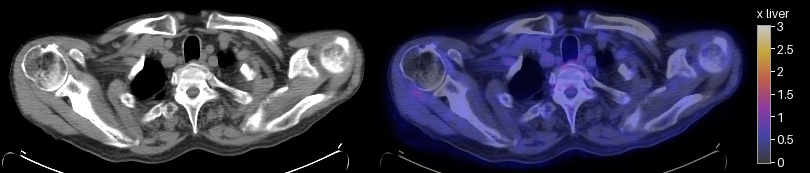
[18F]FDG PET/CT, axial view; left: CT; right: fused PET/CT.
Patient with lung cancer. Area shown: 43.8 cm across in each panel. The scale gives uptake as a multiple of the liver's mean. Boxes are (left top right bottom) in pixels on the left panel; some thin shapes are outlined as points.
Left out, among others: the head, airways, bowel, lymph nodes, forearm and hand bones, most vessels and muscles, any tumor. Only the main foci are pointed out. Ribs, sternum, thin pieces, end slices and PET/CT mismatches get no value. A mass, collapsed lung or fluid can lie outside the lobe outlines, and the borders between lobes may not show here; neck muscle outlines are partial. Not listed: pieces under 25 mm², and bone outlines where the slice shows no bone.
Level of the thoracic inlet.
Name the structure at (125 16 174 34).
Right clavicle, mean uptake 0.2 times the liver's.
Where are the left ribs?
At (240 65 252 80) and outline 211,77 229,87 244,92 250,98 249,101 246,103 238,102 229,90 212,83.
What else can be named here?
Right ribs: (130 59 142 77) and (171 75 175 84) and (122 94 134 107) and (146 105 160 119)
Left humerus: (321 39 347 73); mean uptake 0.5 times the liver's
Vertebrae (parts of three levels): (177 63 209 78) and outline 180,80 204,81 218,95 217,98 207,99 199,107 195,120 196,132 193,131 186,108 175,99 and (163 103 175 116); mean uptake 0.7 times the liver's
Left clavicle: (209 18 276 42); mean uptake 0.2 times the liver's
Right upper lobe: (134 61 163 96); mean uptake 0.2 times the liver's
Right humerus: (22 45 67 90); mean uptake 0.2 times the liver's
Left deep back muscles: (199 103 223 129); mean uptake 0.3 times the liver's
Right deep back muscles: (164 106 187 133); mean uptake 0.3 times the liver's
Left scapula: outline 319,93 330,96 308,108 293,123 277,128 267,127 306,97 and (289 50 319 77) and outline 266,99 269,100 270,102 265,102 264,103 262,102 261,103 262,105 262,109 264,112 263,113 264,115 262,117 263,119 260,119 256,125 249,124 248,123 248,120 250,116 258,109 260,104 264,100 265,101; mean uptake 0.4 times the liver's
Left upper lobe: (219 53 232 65)
Right scapula: outline 68,75 90,83 89,96 97,113 107,123 121,130 134,144 121,146 111,143 106,134 73,110 71,99 67,95 56,94 56,90 and (70 49 84 64); mean uptake 0.5 times the liver's